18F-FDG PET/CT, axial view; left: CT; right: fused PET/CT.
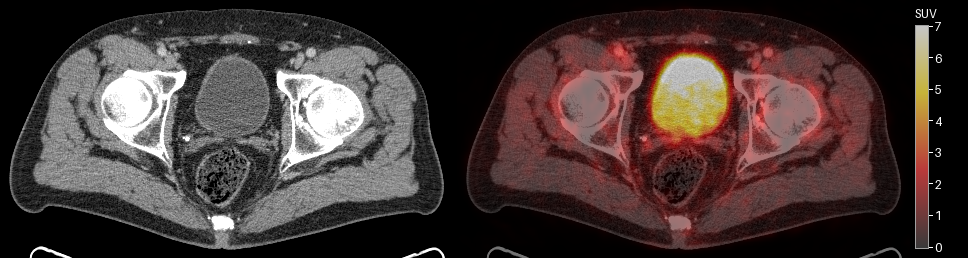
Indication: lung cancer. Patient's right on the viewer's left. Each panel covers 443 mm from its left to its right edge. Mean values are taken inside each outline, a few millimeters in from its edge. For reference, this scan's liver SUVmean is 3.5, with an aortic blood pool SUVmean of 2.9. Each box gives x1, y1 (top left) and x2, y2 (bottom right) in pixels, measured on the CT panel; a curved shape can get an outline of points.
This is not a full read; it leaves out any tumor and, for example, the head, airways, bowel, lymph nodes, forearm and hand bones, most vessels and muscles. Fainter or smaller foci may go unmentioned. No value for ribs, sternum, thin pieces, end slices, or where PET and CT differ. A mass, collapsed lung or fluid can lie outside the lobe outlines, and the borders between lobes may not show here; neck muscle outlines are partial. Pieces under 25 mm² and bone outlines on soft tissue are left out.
The slice passes through the pelvis.
Urinary bladder, x1=195 y1=55 x2=269 y2=136, peak above SUV 7, the top of the scale. Left external iliac or femoral artery: x1=306 y1=48 x2=316 y2=56. Right external iliac or femoral artery at x1=157 y1=47 x2=166 y2=56. Left external iliac or femoral vein at x1=292 y1=54 x2=305 y2=67. The right external iliac or femoral vein is at x1=164 y1=54 x2=176 y2=67. Left gluteus maximus x1=247 y1=162 x2=413 y2=229: SUVmean 0.6. Right gluteus maximus, outline 49,139 70,153 119,163 166,183 196,211 199,224 184,226 105,190 78,189 47,181 44,153, SUVmean 0.6. The left gluteus medius is at x1=364 y1=105 x2=408 y2=166, SUVmean 1.1. Right gluteus medius, x1=46 y1=71 x2=86 y2=152, SUVmean 1.0. The left gluteus minimus is at outline 378,90 387,94 387,115 382,130 367,146 355,150 354,143 368,129 377,113 375,96, SUVmean 1.2. The right gluteus minimus is at outline 87,83 91,110 114,139 95,135 78,110 78,93, SUVmean 1.1. The left iliopsoas is at x1=306 y1=50 x2=363 y2=76, SUVmean 0.8. Right iliopsoas x1=107 y1=39 x2=159 y2=69: SUVmean 0.9. The left hip bone around the acetabulum is at x1=277 y1=71 x2=343 y2=169, SUVmean 1.3. The right hip bone around the acetabulum is at x1=109 y1=70 x2=185 y2=161, SUVmean 1.1. Coccyx or lowest sacrum: x1=212 y1=216 x2=233 y2=229. The left femur is at x1=306 y1=82 x2=363 y2=138, SUVmean 0.8. The right femur is at x1=100 y1=76 x2=152 y2=126, SUVmean 0.6.